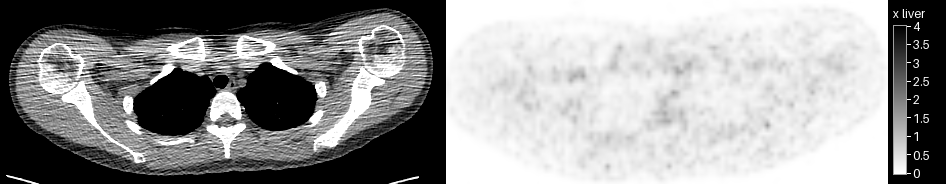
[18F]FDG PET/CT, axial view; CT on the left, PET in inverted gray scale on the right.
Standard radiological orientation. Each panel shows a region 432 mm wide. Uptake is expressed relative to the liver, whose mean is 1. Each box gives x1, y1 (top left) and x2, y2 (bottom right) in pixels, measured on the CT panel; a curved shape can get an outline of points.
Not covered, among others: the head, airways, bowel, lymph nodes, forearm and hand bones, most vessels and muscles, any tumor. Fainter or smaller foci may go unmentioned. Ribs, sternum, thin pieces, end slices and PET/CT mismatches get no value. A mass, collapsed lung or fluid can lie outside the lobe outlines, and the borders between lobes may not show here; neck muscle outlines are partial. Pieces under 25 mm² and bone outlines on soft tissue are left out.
Chest.
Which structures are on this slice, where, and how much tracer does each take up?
Structures:
Left upper lobe: x1=238 y1=65 x2=315 y2=128; mean uptake 0.3 times the liver's
Right upper lobe: x1=135 y1=69 x2=214 y2=133; mean uptake 0.2 times the liver's
Left deep back muscles: x1=232 y1=134 x2=262 y2=156; mean uptake 0.3 times the liver's
Right deep back muscles: x1=192 y1=135 x2=222 y2=157; mean uptake 0.4 times the liver's
Left clavicle: x1=235 y1=36 x2=276 y2=58; mean uptake 0.4 times the liver's
Right clavicle: x1=165 y1=38 x2=205 y2=60; mean uptake 0.5 times the liver's
Left humerus: x1=359 y1=25 x2=404 y2=77; mean uptake 0.4 times the liver's
Right humerus: x1=38 y1=43 x2=83 y2=94; mean uptake 0.4 times the liver's
Left scapula: outline 362,66 384,81 370,90 369,106 333,145 315,147 316,138 348,109 351,84; mean uptake 0.4 times the liver's
Right scapula: outline 79,80 84,82 91,98 99,126 120,144 140,153 141,161 136,161 128,151 107,138 74,104 62,99 62,94; mean uptake 0.6 times the liver's
Vertebra: x1=211 y1=92 x2=240 y2=119 and outline 237,124 244,124 244,128 230,141 226,157 225,144 216,134 208,131 208,127 227,129; mean uptake 0.7 times the liver's
Right ribs: x1=151 y1=64 x2=173 y2=83 and x1=123 y1=97 x2=131 y2=111 and x1=126 y1=121 x2=139 y2=133 and x1=155 y1=138 x2=191 y2=145
Left ribs: x1=271 y1=58 x2=296 y2=72 and x1=315 y1=81 x2=325 y2=96 and x1=311 y1=110 x2=324 y2=125